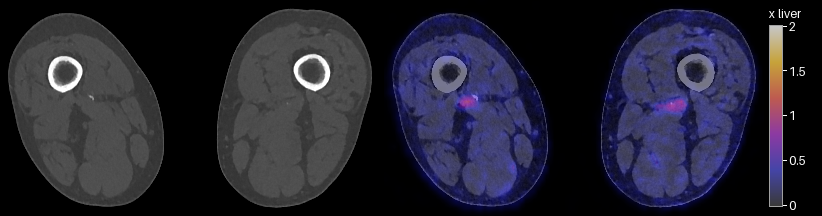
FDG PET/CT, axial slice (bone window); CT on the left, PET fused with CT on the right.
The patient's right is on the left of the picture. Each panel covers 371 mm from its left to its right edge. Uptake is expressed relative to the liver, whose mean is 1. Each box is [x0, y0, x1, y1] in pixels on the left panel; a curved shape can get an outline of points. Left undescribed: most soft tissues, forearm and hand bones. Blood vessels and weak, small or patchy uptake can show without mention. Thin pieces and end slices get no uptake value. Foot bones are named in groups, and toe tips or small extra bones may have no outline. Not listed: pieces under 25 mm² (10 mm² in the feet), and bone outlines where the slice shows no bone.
The slice passes through the thighs.
[{"structure": "left femur", "location": "[293, 52, 330, 91]", "uptake": "about 0.1 x liver"}, {"structure": "right femur", "location": "[47, 55, 83, 92]", "uptake": "about 0.1 x liver"}]